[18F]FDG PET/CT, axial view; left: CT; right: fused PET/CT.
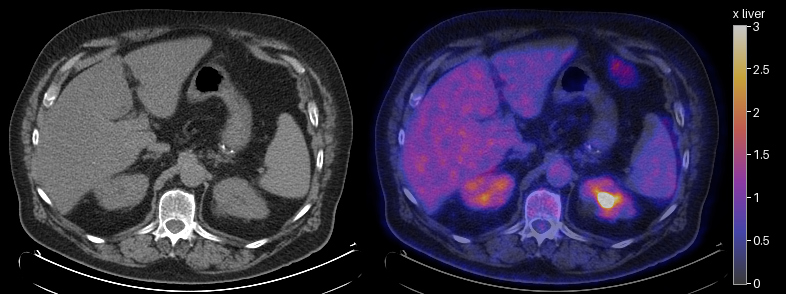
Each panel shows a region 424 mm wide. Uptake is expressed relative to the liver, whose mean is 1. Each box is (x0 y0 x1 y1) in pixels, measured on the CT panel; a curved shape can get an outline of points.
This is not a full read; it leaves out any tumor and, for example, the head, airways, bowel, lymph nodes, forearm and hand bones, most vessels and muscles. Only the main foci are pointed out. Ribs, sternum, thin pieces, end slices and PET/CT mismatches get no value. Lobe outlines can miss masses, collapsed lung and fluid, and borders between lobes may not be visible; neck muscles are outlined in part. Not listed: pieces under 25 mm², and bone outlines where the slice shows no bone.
The slice passes through the abdomen.
Left adrenal: (208 152 229 165). Right adrenal: (142 153 159 160). Left kidney, (214 177 267 219), about 2.2 x liver. The right kidney is at (96 175 148 210), about 1.5 x liver. The liver is at (36 38 211 213), here 1.0 times the whole liver's mean. Spleen, (259 113 309 197), about 0.7 x liver. Stomach with its contents (187 63 252 149): about 0.3 x liver. Aorta (180 162 204 187): about 0.9 x liver. The IVC is at (148 143 170 152). Portal or splenic vein at (130 115 148 126). Left paraspinal muscles, (177 241 242 267), about 0.3 x liver. The right paraspinal muscles are at (104 237 167 261), about 0.3 x liver. Vertebra (153 190 194 244): about 0.9 x liver. Right ribs at (44 94 53 104) and (33 129 37 144) and (37 188 49 203) and (138 220 157 233) and (86 235 103 242). Left ribs: (310 107 317 125) and (317 151 322 168) and (294 205 310 220) and (195 224 219 240) and (247 239 267 247).
On PET there is increased uptake at (228 189 254 209), in or next to the left kidney (peak above the display maximum of 3 x liver). Increased uptake in or close to the right kidney lies at (116 195 120 200); up to 2.2 x liver.